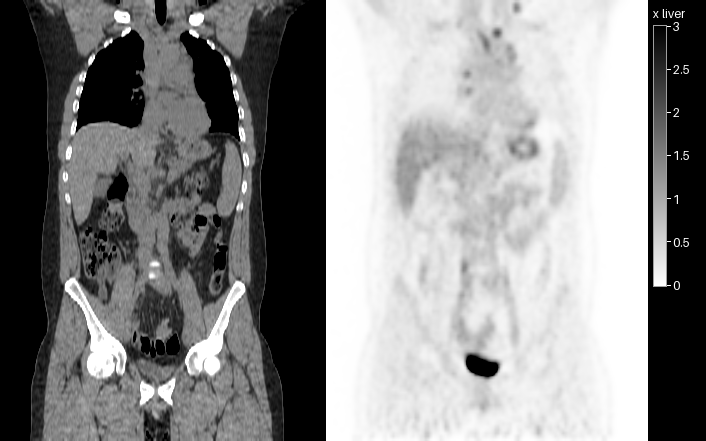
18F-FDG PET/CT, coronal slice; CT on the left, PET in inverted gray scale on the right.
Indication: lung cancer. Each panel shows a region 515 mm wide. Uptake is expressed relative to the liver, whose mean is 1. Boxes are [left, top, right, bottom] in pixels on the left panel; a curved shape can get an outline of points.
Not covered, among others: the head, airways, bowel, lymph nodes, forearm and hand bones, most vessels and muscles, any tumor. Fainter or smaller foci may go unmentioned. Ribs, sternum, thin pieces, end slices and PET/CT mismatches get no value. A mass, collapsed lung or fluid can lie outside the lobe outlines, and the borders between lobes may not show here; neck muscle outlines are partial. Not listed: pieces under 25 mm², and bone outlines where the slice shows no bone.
The plane lies in the middle of the trunk.
On this slice:
- Urinary bladder: [138, 360, 173, 377]; peak above 3 times the liver's mean, the top of the scale
- Gallbladder: [94, 178, 110, 196]; mean uptake 0.4 times the liver's
- Liver: [69, 122, 162, 224]; here 1.0 times the whole liver's mean
- Left lower lobe: [210, 119, 238, 137]
- Right lower lobe: [77, 109, 139, 127]
- Right middle lobe: [80, 88, 143, 118]; mean uptake 0.3 times the liver's
- Left upper lobe: [181, 31, 238, 121]; mean uptake 0.2 times the liver's
- Right upper lobe: [83, 31, 143, 90]; mean uptake 0.3 times the liver's
- Pancreas: [134, 188, 149, 218] and [168, 156, 191, 180]; mean uptake 0.6 times the liver's
- Spleen: [217, 141, 240, 215]; mean uptake 0.6 times the liver's
- Stomach: [176, 138, 211, 162]; mean uptake 1.1 times the liver's
- Left thyroid lobe: [167, 0, 173, 15]
- Right thyroid lobe: [146, 0, 154, 15]
- Myocardium: outline 188,97 193,97 194,100 201,100 207,109 210,124 205,133 200,134 200,137 177,137 177,134 173,133 168,127 169,122 173,128 178,128 179,131 197,131 198,128 203,127 204,119 201,109 194,102 185,102
- Left atrium: [165, 100, 182, 121] and [159, 94, 167, 102]
- Right atrium: [143, 100, 162, 127]; mean uptake 0.6 times the liver's
- Left ventricle: [171, 100, 203, 130]; mean uptake 0.7 times the liver's
- Aorta: [158, 47, 178, 71] and [157, 216, 169, 249] and [164, 78, 169, 83]; mean uptake 0.8 times the liver's
- Left iliac artery: outline 162,250 167,250 172,271 177,278 180,293 185,303 184,309 187,321 184,318 184,307 181,306 179,294 165,271
- Right iliac artery: outline 143,275 145,275 145,277 142,281 140,293 132,307 129,321 127,321 137,281 139,278 142,278
- Left iliac vein: [152, 272, 170, 293]
- Left external iliac vein: [182, 325, 191, 346]
- Right iliac vein: [124, 322, 130, 340]
- Right common iliac vein: [141, 263, 144, 271]
- Inferior vena cava: [138, 122, 158, 137]; mean uptake 0.7 times the liver's
- Portal and splenic vein: outline 120,153 127,153 127,162 141,175 145,175 149,181 150,190 146,190 145,187 138,187 135,184 132,175 128,174 127,163 121,159; mean uptake 0.8 times the liver's
- Pulmonary artery: [168, 63, 189, 83]; mean uptake 0.7 times the liver's
- Left gluteus medius: [236, 300, 253, 346]; mean uptake 0.2 times the liver's
- Right gluteus medius: [54, 303, 72, 349]; mean uptake 0.3 times the liver's
- Left gluteus minimus: [227, 307, 240, 356]; mean uptake 0.2 times the liver's
- Right gluteus minimus: [72, 300, 86, 349]; mean uptake 0.3 times the liver's
- Left iliopsoas: [180, 275, 226, 340] and [215, 366, 230, 406]; mean uptake 0.2 times the liver's
- Right iliopsoas: [85, 266, 133, 340] and [84, 382, 96, 399]; mean uptake 0.3 times the liver's
- Left ilium and acetabulum: outline 236,281 240,281 244,290 238,299 232,303 227,324 222,332 220,349 212,349 202,363 200,371 197,371 196,374 190,374 185,365 187,353 195,344 209,340 214,325 220,318 226,300; mean uptake 0.4 times the liver's
- Left pubic bone: [158, 378, 174, 402]; mean uptake 0.4 times the liver's
- Right ilium and acetabulum: outline 70,278 74,278 77,281 79,290 82,291 88,306 101,327 104,328 104,331 123,347 126,368 122,374 118,374 116,363 111,362 108,356 104,356 103,352 94,352 91,349 91,335 85,313 80,303 73,299 64,287 66,281 69,281; mean uptake 0.5 times the liver's
- Right pubic bone: [141, 382, 153, 406]
- Left clavicle: [190, 13, 203, 24]
- Right clavicle: [115, 9, 129, 24]
- Left femur: [204, 357, 219, 374]
- Right femur: [87, 350, 113, 377]; mean uptake 0.3 times the liver's
- Right ribs: [121, 28, 129, 37] and [105, 38, 111, 46] and [89, 56, 93, 65] and [80, 72, 85, 80] and [77, 88, 81, 96] and [73, 100, 77, 112] and [71, 122, 76, 133] and [66, 147, 70, 159] and [63, 172, 66, 180] and [66, 194, 69, 202]
- Left ribs: [190, 31, 197, 37] and [207, 41, 213, 49] and [224, 56, 230, 65] and [231, 75, 235, 83] and [233, 91, 238, 99] and [239, 106, 243, 118] and [239, 128, 244, 140] and [244, 153, 248, 165] and [242, 181, 246, 193] and [238, 203, 242, 209]
There is a focus of increased uptake in the chest, left of the midline (peak uptake 1.9 times the liver's mean), at [168, 28, 174, 37]. A focus of increased uptake lies in the chest, near the midline, next to the aorta, at [157, 38, 162, 46]; peak uptake 1.6 times the liver's mean. There is a focus of increased uptake in the lower neck, left of the midline (peak uptake 1.4 times the liver's mean), at [189, 6, 191, 8].